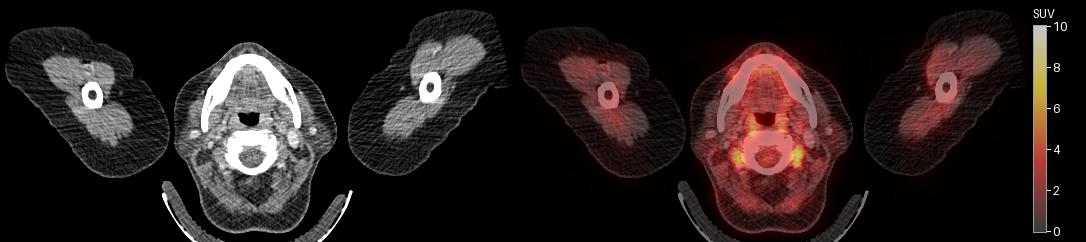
PET/CT with FDG, transverse slice; CT on the left, PET fused with CT on the right.
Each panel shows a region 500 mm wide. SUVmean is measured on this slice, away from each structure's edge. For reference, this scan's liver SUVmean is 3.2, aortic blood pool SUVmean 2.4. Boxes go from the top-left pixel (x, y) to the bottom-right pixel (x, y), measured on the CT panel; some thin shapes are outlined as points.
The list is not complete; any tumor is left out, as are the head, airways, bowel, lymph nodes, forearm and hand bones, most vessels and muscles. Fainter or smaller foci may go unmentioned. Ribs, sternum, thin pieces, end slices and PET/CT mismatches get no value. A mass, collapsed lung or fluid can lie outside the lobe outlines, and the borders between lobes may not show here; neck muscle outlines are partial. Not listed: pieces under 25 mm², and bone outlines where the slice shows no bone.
Level of the upper cervical spine.
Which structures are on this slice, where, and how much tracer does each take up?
Anatomy and uptake:
- Left humerus: (419, 72) to (440, 102); SUVmean 1.6
- Right humerus: (82, 82) to (102, 108); SUVmean 1.7
- Cervical vertebrae (parts of two levels): (232, 130) to (273, 145) and outline (272, 136) (276, 139) (273, 150) (276, 157) (263, 171) (256, 174) (241, 171) (226, 157) (229, 138) (234, 139) (240, 147) (236, 153) (240, 165) (246, 169) (257, 169) (268, 157) (269, 152) (263, 147)
Focal uptake at the level of the upper neck, left of the midline, next to the spine, at (274, 145) to (287, 165): peak SUV 8.5 in this picture. There is a focus of increased uptake at the level of the upper neck, right of the midline, next to the spine (peak SUV 6.7 in this picture), at (216, 148) to (228, 166). Focal uptake at the level of the upper neck, right of the midline, next to the spine, at (232, 116) to (243, 135): peak SUV 5.5 in this picture. There is a focus of increased uptake at the level of the upper neck, over 4 cm in front of the spine, near the midline (peak SUV 4.8 in this picture), at (239, 67) to (257, 73). At the edge of a vertebra, degenerative change or muscle can take up FDG; infection, inflammation or a tumor can look the same.